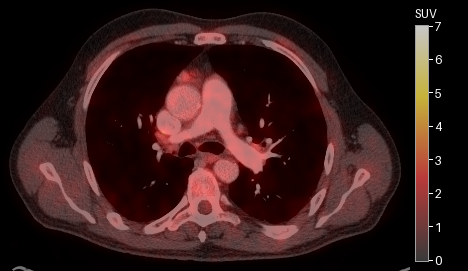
FDG PET/CT, axial view; PET fused with CT.
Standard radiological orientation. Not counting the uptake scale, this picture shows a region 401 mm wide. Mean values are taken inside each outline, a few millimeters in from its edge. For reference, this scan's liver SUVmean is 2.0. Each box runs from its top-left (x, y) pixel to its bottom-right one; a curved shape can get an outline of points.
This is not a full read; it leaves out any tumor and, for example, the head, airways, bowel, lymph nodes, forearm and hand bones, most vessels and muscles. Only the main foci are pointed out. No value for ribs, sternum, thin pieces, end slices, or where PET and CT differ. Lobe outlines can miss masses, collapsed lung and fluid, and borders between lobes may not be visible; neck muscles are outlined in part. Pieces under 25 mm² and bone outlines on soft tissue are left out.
The slice passes through the chest.
[{"structure": "lower lobe of the left lung", "location": "(229, 165) to (311, 223)", "uptake": "mean SUV 0.7, well below the liver"}, {"structure": "lower lobe of the right lung", "location": "outline (185, 158) (191, 159) (192, 166) (177, 203) (160, 217) (142, 220) (151, 215) (162, 201) (167, 183) (165, 173) (171, 172)", "uptake": "mean SUV 0.6, well below the liver"}, {"structure": "upper lobe of the left lung", "location": "(210, 45) to (326, 192)", "uptake": "mean SUV 0.5, well below the liver"}, {"structure": "upper lobe of the right lung", "location": "(87, 44) to (200, 221)", "uptake": "mean SUV 0.5, well below the liver"}, {"structure": "aorta", "location": "(167, 84) to (200, 117) and (213, 159) to (238, 181)", "uptake": "mean SUV 1.8, similar to the liver"}, {"structure": "pulmonary artery", "location": "outline (212, 76) (220, 76) (228, 84) (232, 126) (260, 153) (260, 163) (247, 164) (239, 160) (215, 128) (175, 140) (201, 111) (202, 87)", "uptake": "mean SUV 1.7, similar to the liver"}, {"structure": "left paraspinal muscles", "location": "(209, 222) to (243, 241)", "uptake": "mean SUV 0.8"}, {"structure": "right paraspinal muscles", "location": "(169, 222) to (197, 241)", "uptake": "mean SUV 0.8"}, {"structure": "left scapula", "location": "outline (359, 169) (366, 170) (369, 174) (368, 178) (346, 196) (339, 209) (317, 225) (323, 216) (331, 213) (337, 207) (342, 196) (351, 187)"}, {"structure": "right scapula", "location": "outline (43, 163) (50, 163) (53, 166) (67, 196) (78, 208) (87, 212) (93, 222) (75, 210) (67, 201) (60, 186) (44, 175) (40, 169)"}, {"structure": "sternum", "location": "(194, 33) to (225, 44)"}, {"structure": "vertebrae (parts of two levels)", "location": "(169, 169) to (240, 229) and (199, 230) to (204, 240)", "uptake": "mean SUV 1.9"}, {"structure": "right ribs", "location": "outline (112, 56) (112, 60) (95, 84) (84, 109) (84, 98) (88, 84) (104, 62) and (84, 162) to (98, 195) and outline (185, 196) (186, 203) (169, 218) (168, 223) (161, 231) (147, 232) (145, 227) (168, 214) and (108, 213) to (127, 229)"}, {"structure": "left ribs", "location": "outline (265, 41) (280, 45) (291, 52) (305, 65) (317, 89) (291, 58) (276, 51) (269, 44) (265, 44) and (324, 145) to (332, 174) and (309, 190) to (325, 215) and (261, 224) to (295, 238)"}]